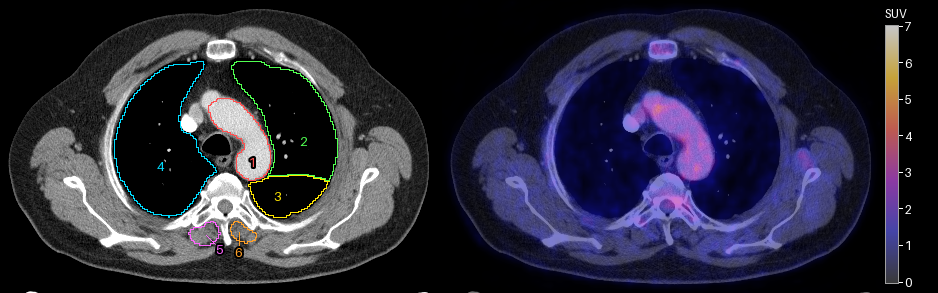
PET/CT with FDG, axial view; left: CT; right: fused PET/CT.
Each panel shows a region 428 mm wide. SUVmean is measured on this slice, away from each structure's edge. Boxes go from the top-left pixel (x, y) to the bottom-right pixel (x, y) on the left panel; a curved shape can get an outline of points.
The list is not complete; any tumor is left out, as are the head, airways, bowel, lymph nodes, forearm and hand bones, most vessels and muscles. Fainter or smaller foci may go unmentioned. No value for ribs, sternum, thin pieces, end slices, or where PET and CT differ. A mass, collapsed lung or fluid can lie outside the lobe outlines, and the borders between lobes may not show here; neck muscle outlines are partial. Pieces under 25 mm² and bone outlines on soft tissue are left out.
Thoracic level.
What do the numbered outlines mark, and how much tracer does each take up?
1: aorta, mean SUV 2.4
2: upper lobe of the left lung, mean SUV 0.6
3: lower lobe of the left lung, mean SUV 0.6
4: upper lobe of the right lung, mean SUV 0.6
5: right paraspinal muscles, mean SUV 1.0
6: left paraspinal muscles, mean SUV 0.9
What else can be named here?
Left scapula: outline (369, 168) (376, 168) (377, 175) (362, 187) (352, 214) (330, 233) (330, 238) (338, 246) (308, 245) (285, 251) (293, 244) (322, 239) (345, 218) (354, 207) (362, 175)
Right scapula: outline (72, 176) (82, 182) (87, 203) (110, 227) (121, 234) (152, 238) (158, 246) (141, 240) (122, 240) (104, 245) (101, 240) (110, 231) (88, 209) (82, 192) (65, 183) (64, 179); mean SUV 1.1
Sternum: (206, 40) to (235, 59)
Vertebrae (parts of two levels): (207, 173) to (241, 194) and outline (217, 196) (240, 198) (238, 204) (252, 218) (255, 226) (248, 228) (240, 217) (230, 217) (233, 202) (229, 198) (216, 202) (221, 217) (214, 215) (201, 225) (194, 226) (196, 216) (206, 210) (211, 199) and (221, 222) to (230, 243)
Right ribs: outline (120, 104) (110, 133) (110, 160) (116, 181) (123, 190) (130, 209) (114, 189) (105, 158) (105, 135) and outline (203, 192) (206, 193) (208, 202) (192, 220) (187, 225) (167, 228) (171, 222) (196, 206) (201, 201)
Left ribs: (277, 53) to (318, 88) and outline (245, 192) (262, 215) (284, 226) (298, 224) (313, 217) (304, 225) (287, 231) (264, 228) (243, 205)